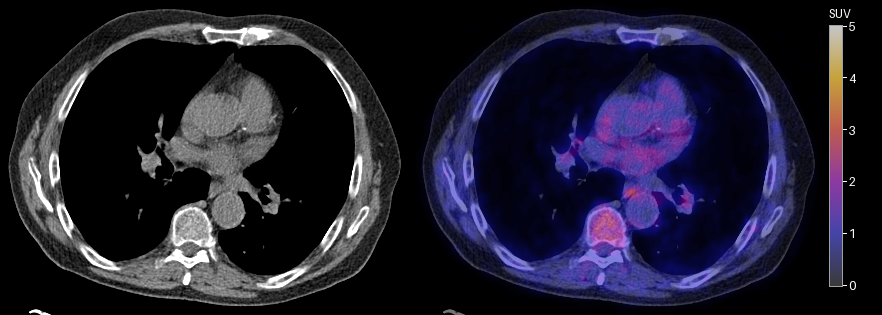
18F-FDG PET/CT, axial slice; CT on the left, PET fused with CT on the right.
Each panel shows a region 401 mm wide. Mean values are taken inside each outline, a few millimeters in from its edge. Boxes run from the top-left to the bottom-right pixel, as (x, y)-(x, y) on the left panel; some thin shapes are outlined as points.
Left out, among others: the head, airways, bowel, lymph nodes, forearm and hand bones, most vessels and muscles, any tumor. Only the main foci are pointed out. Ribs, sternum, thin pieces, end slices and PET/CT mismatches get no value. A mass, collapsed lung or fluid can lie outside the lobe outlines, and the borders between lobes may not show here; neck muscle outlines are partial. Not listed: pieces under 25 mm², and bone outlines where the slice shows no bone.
Chest.
Structures:
Left lower lobe: (218, 134)-(353, 274); SUVmean 0.3
Right lower lobe: (60, 149)-(208, 260); SUVmean 0.3
Right middle lobe: (60, 41)-(190, 162); SUVmean 0.2
Left upper lobe: (235, 46)-(353, 179); SUVmean 0.3
Right upper lobe: (175, 43)-(234, 97)
Left atrium: (208, 147)-(237, 171); SUVmean 1.4
Right atrium: (181, 95)-(197, 123)
Aorta: (192, 98)-(236, 136) and (212, 192)-(245, 228); SUVmean 1.2
Junction of the right ventricular outflow tract and the main pulmonary artery: (235, 75)-(271, 128); SUVmean 1.3
Left deep back muscles: (194, 264)-(236, 288); SUVmean 0.9
Right deep back muscles: (140, 263)-(182, 283); SUVmean 1.1
Left scapula: (347, 207)-(368, 236)
Right scapula: outline (31, 160) (40, 174) (41, 190) (51, 209) (44, 204) (37, 193) (34, 179) (29, 170) (29, 162)
Sternum: (203, 27)-(247, 42)
Vertebrae (parts of two levels): (174, 207)-(211, 247) and (155, 252)-(208, 267) and (183, 272)-(190, 283); SUVmean 2.2
Right ribs: outline (83, 74) (82, 83) (71, 103) (67, 116) (62, 120) (58, 119) (64, 101) and (49, 154)-(59, 186) and (58, 204)-(73, 237) and (83, 248)-(119, 270)
Left ribs: outline (328, 61) (347, 83) (353, 95) (356, 113) (352, 111) (342, 86) (329, 69) and (349, 157)-(361, 197) and (320, 220)-(341, 253) and (209, 241)-(215, 256) and (257, 269)-(304, 287)